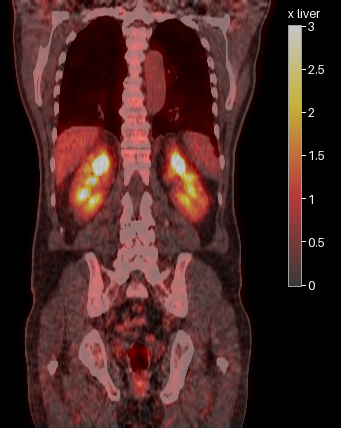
[18F]FDG PET/CT, coronal view; fused image.
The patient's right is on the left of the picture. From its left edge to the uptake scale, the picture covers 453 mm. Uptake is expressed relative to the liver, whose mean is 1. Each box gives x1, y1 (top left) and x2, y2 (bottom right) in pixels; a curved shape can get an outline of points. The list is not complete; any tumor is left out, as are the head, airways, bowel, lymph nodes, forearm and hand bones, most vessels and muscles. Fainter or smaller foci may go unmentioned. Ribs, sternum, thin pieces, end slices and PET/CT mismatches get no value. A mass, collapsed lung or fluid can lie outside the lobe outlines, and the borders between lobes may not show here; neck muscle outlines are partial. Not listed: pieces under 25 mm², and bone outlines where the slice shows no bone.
The plane lies in the back part of the trunk.
Outlined structures:
- Left kidney: x1=163 y1=159 x2=207 y2=221; mean uptake 1.9 times the liver's
- Right kidney: x1=70 y1=147 x2=113 y2=221; mean uptake 2.4 times the liver's
- Liver: x1=56 y1=125 x2=97 y2=183; here 1.0 times the whole liver's mean
- Left lower lobe: x1=150 y1=44 x2=216 y2=146; mean uptake 0.4 times the liver's
- Right lower lobe: x1=57 y1=44 x2=126 y2=136; mean uptake 0.3 times the liver's
- Left upper lobe: x1=150 y1=19 x2=206 y2=68; mean uptake 0.2 times the liver's
- Right upper lobe: x1=65 y1=16 x2=123 y2=71; mean uptake 0.3 times the liver's
- Spleen: x1=182 y1=134 x2=219 y2=180 and x1=169 y1=153 x2=176 y2=161; mean uptake 0.7 times the liver's
- Aorta: x1=144 y1=50 x2=165 y2=115; mean uptake 0.7 times the liver's
- Left deep back muscles: x1=157 y1=228 x2=176 y2=252 and x1=145 y1=0 x2=160 y2=11; mean uptake 0.6 times the liver's
- Right deep back muscles: x1=100 y1=241 x2=119 y2=255 and x1=117 y1=0 x2=133 y2=11; mean uptake 0.3 times the liver's
- Left gluteus maximus: x1=217 y1=309 x2=237 y2=358 and x1=211 y1=387 x2=233 y2=427; mean uptake 0.2 times the liver's
- Right gluteus maximus: x1=39 y1=300 x2=55 y2=361 and x1=45 y1=391 x2=67 y2=427; mean uptake 0.3 times the liver's
- Left gluteus medius: x1=187 y1=259 x2=221 y2=346; mean uptake 0.2 times the liver's
- Right gluteus medius: x1=54 y1=259 x2=88 y2=343; mean uptake 0.3 times the liver's
- Left psoas: x1=152 y1=181 x2=160 y2=193
- Right psoas: x1=111 y1=172 x2=121 y2=199
- Left hip bone: x1=160 y1=331 x2=193 y2=402; mean uptake 0.5 times the liver's
- Left ilium: x1=169 y1=253 x2=190 y2=318; mean uptake 0.6 times the liver's
- Right hip bone: outline 92,328 97,331 99,340 102,341 102,346 105,350 106,371 111,383 119,391 119,399 111,399 108,396 105,384 95,374 91,374 87,366 79,358 80,344; mean uptake 0.5 times the liver's
- Right ilium: x1=85 y1=253 x2=104 y2=315; mean uptake 0.7 times the liver's
- Sacrum: x1=102 y1=266 x2=127 y2=308 and x1=146 y1=266 x2=171 y2=308 and x1=126 y1=284 x2=146 y2=296; mean uptake 0.6 times the liver's
- Left femur: x1=218 y1=359 x2=227 y2=374
- Right femur: x1=48 y1=362 x2=56 y2=377
- Left scapula: outline 222,16 229,16 226,31 227,58 234,72 234,99 231,108 227,108 226,105 230,90 230,78 226,65 224,34 216,24 210,24 207,21 207,19 221,19 and x1=236 y1=0 x2=246 y2=2; mean uptake 0.2 times the liver's
- Right scapula: outline 52,12 68,12 68,18 60,21 51,34 47,61 39,81 41,102 40,105 37,105 34,93 34,69 36,68 40,47 46,47 49,40 52,30; mean uptake 0.4 times the liver's
- Vertebrae (parts of 17 levels): x1=138 y1=0 x2=141 y2=2 and x1=133 y1=6 x2=144 y2=11 and x1=116 y1=9 x2=135 y2=21 and x1=141 y1=12 x2=157 y2=21 and x1=127 y1=28 x2=146 y2=46 and x1=126 y1=44 x2=143 y2=58 and x1=127 y1=56 x2=140 y2=68 and x1=126 y1=69 x2=140 y2=80 and x1=128 y1=84 x2=140 y2=96 and x1=125 y1=100 x2=144 y2=111 and x1=125 y1=116 x2=148 y2=127 and x1=121 y1=131 x2=149 y2=146 and x1=121 y1=150 x2=150 y2=171 and x1=124 y1=169 x2=132 y2=183 and x1=139 y1=169 x2=149 y2=183 and x1=122 y1=194 x2=132 y2=218 and x1=140 y1=194 x2=151 y2=221 and x1=120 y1=209 x2=154 y2=246 and x1=120 y1=228 x2=124 y2=243 and x1=150 y1=228 x2=154 y2=243 and x1=121 y1=241 x2=153 y2=261 and x1=117 y1=247 x2=121 y2=258 and outline 154,250 157,250 157,255 152,262 151,274 145,274 143,268 129,268 128,271 124,271 122,274 120,262 128,262 129,266 130,262 133,262 136,256 139,256 149,266; mean uptake 0.8 times the liver's
- Right ribs: x1=84 y1=9 x2=116 y2=21 and x1=122 y1=25 x2=128 y2=33 and x1=67 y1=34 x2=75 y2=43 and x1=59 y1=53 x2=65 y2=65 and x1=56 y1=72 x2=61 y2=80 and x1=54 y1=87 x2=58 y2=96 and x1=54 y1=103 x2=58 y2=115 and x1=53 y1=128 x2=55 y2=143 and x1=51 y1=156 x2=53 y2=171 and x1=51 y1=194 x2=54 y2=205
- Left ribs: x1=157 y1=12 x2=171 y2=21 and x1=183 y1=19 x2=198 y2=30 and x1=147 y1=28 x2=151 y2=36 and x1=201 y1=41 x2=209 y2=49 and x1=207 y1=59 x2=213 y2=68 and x1=210 y1=75 x2=215 y2=83 and x1=212 y1=87 x2=217 y2=99 and x1=213 y1=103 x2=216 y2=115 and x1=214 y1=125 x2=218 y2=136 and x1=220 y1=156 x2=223 y2=168 and x1=218 y1=194 x2=221 y2=202
Increased uptake in or close to the left kidney lies at x1=172 y1=153 x2=194 y2=196 and x1=182 y1=197 x2=188 y2=205; brightest of these: peak above 3 times the liver's mean, the top of the scale. Increased uptake in or close to the right kidney lies at x1=77 y1=187 x2=89 y2=199, x1=87 y1=153 x2=108 y2=186 and x1=89 y1=197 x2=99 y2=208; highest among them: peak above 3 times the liver's mean, the top of the scale.